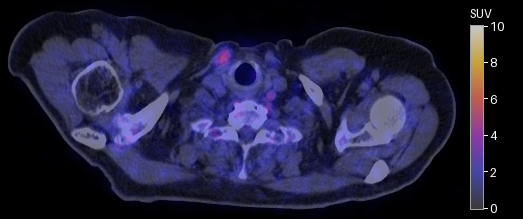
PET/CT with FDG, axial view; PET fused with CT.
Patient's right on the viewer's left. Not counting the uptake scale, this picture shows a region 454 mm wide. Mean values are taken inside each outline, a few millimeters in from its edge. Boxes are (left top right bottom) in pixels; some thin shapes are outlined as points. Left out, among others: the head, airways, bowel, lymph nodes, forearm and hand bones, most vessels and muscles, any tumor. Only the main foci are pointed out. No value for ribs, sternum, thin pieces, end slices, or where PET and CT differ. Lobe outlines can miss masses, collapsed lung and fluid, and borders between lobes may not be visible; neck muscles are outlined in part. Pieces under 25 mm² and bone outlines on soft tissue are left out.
Level of the thoracic inlet.
Anatomy and uptake:
Left thyroid lobe: (264 75 270 89)
Left deep back muscles: (252 144 280 177); SUVmean 1.6
Right deep back muscles: (204 141 235 170); SUVmean 1.3
Left clavicle: (301 76 323 107); SUVmean 1.1
Right clavicle: (112 96 166 143); SUVmean 1.7
Left humerus: (367 94 405 138); SUVmean 0.6
Right humerus: (72 60 122 115); SUVmean 0.7
Left scapula: (335 118 390 152) and (366 160 389 182); SUVmean 1.3
Right scapula: (72 127 105 148); SUVmean 0.7
Vertebrae (parts of two levels): (229 101 266 127) and (204 121 237 139) and (253 131 286 143) and (243 144 249 159) and (239 169 245 177); SUVmean 2.2
Right rib: (192 120 211 132)
Left rib: (282 128 300 140)